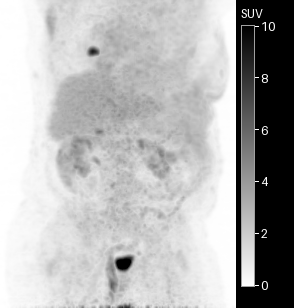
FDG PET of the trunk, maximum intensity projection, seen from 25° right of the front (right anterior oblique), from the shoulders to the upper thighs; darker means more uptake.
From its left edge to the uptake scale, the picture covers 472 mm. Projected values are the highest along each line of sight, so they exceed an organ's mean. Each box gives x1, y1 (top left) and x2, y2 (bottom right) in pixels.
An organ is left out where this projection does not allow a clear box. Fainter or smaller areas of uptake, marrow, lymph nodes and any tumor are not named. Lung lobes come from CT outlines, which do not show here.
Liver, x1=47 y1=66 x2=167 y2=141, around SUV 3.1 as projected. The right kidney is at x1=63 y1=130 x2=99 y2=180, SUV up to 4.9 here. Left kidney, x1=131 y1=133 x2=174 y2=182, SUV up to 5.0 here. Bladder x1=110 y1=253 x2=140 y2=273: peak above the display maximum of SUV 10.
There is a focus of increased uptake in the right lung field, in or next to the upper lobe of the right lung (SUV up to 8.9 here), at x1=86 y1=46 x2=100 y2=57. A focus of increased uptake lies in the region below the hip bones, near the midline, at x1=115 y1=302 x2=132 y2=307; SUV up to 8.3 here.
Further areas of uptake project over the abdomen or pelvis at x1=106 y1=262 x2=118 y2=293; SUV up to 6.3 here.